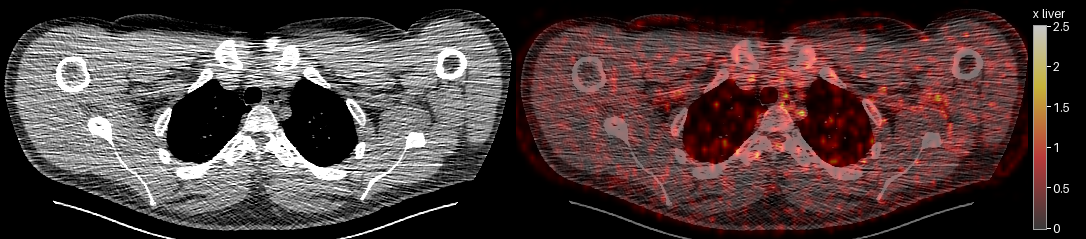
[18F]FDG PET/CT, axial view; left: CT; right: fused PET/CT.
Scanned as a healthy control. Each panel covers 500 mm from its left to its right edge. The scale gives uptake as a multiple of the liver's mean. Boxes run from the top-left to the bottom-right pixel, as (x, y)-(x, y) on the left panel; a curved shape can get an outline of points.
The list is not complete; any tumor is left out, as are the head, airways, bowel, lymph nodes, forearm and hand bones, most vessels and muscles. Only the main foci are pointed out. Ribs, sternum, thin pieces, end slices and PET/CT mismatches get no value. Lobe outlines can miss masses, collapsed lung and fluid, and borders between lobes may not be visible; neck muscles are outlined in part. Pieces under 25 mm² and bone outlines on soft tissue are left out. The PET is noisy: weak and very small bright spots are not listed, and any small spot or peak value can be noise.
Thoracic level.
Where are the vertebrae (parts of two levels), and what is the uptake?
At (244, 106)-(276, 131) and (244, 137)-(253, 145) and (268, 137)-(293, 165) and (248, 144)-(267, 159) and (226, 146)-(245, 163); mean uptake 0.5 times the liver's.
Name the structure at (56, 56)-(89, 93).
Right humerus, mean uptake 0.2 times the liver's.
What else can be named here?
Sternum: (264, 39)-(281, 56) and (238, 42)-(248, 52)
Left deep back muscles: (263, 157)-(294, 186); mean uptake 0.3 times the liver's
Left humerus: (436, 48)-(466, 78); mean uptake 0.2 times the liver's
Right ribs: (188, 69)-(211, 91) and (155, 109)-(170, 136) and outline (242, 129) (244, 133) (240, 142) (199, 176) (181, 177) (178, 174) (178, 170) (184, 167) (207, 163) and (160, 149)-(170, 162)
Right deep back muscles: (221, 155)-(254, 188); mean uptake 0.2 times the liver's
Left clavicle: (276, 44)-(301, 70); mean uptake 0.6 times the liver's
Right clavicle: (213, 40)-(242, 69); mean uptake 0.5 times the liver's
Right scapula: outline (94, 114) (103, 116) (110, 123) (115, 150) (127, 167) (145, 183) (153, 204) (145, 186) (122, 164) (111, 145) (90, 131) (88, 120); mean uptake 0.3 times the liver's
Left upper lobe: (284, 80)-(357, 167); mean uptake 0.3 times the liver's
Left scapula: outline (410, 132) (421, 132) (424, 137) (423, 145) (420, 147) (408, 148) (399, 162) (389, 172) (377, 179) (362, 198) (370, 181) (390, 169) (399, 160) (404, 151) (406, 139); mean uptake 0.2 times the liver's
Left ribs: (304, 67)-(330, 88) and (346, 100)-(365, 123) and outline (278, 129) (305, 160) (318, 167) (342, 170) (344, 174) (337, 179) (318, 177) (293, 159) (279, 141) (276, 133) and (355, 143)-(364, 159)
Right upper lobe: (167, 80)-(249, 162); mean uptake 0.3 times the liver's